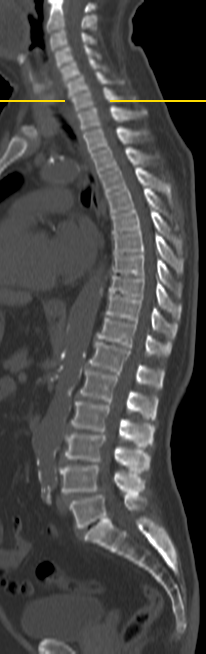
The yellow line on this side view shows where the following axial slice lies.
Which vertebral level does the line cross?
The slice is at C7.
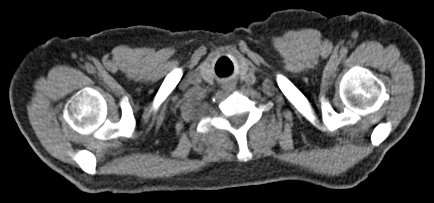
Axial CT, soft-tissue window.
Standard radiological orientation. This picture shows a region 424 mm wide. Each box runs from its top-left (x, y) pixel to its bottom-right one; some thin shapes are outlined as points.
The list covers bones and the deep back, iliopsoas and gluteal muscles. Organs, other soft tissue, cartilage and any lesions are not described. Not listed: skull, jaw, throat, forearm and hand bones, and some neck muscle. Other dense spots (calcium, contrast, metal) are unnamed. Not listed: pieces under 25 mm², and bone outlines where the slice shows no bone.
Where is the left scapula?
At (322, 100) to (360, 131) and (371, 122) to (391, 144).
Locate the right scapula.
At (93, 99) to (134, 139) and (69, 150) to (95, 172).
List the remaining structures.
Left deep back muscles (part): (248, 123) to (275, 153)
Left clavicle: outline (279, 76) (300, 92) (318, 122) (327, 129) (311, 122) (294, 105) (280, 87)
Part of T1: (197, 119) to (227, 131)
Right clavicle: outline (175, 69) (181, 73) (178, 81) (159, 107) (150, 112) (153, 100) (164, 80)
Left humerus: (339, 67) to (387, 115)
Right deep back muscles (part): (200, 131) to (231, 156)
Right humerus: (63, 87) to (107, 134)
C7 vertebra: outline (234, 92) (244, 95) (256, 108) (271, 103) (270, 108) (263, 110) (245, 131) (245, 145) (250, 156) (242, 158) (239, 158) (240, 146) (236, 136) (227, 128) (216, 125) (227, 123) (231, 128) (239, 129) (248, 121) (251, 113) (248, 110) (226, 114) (219, 107)